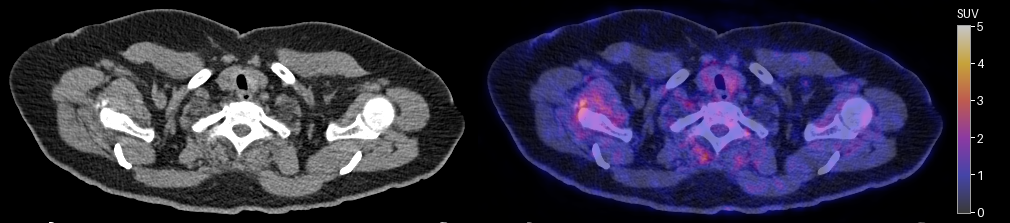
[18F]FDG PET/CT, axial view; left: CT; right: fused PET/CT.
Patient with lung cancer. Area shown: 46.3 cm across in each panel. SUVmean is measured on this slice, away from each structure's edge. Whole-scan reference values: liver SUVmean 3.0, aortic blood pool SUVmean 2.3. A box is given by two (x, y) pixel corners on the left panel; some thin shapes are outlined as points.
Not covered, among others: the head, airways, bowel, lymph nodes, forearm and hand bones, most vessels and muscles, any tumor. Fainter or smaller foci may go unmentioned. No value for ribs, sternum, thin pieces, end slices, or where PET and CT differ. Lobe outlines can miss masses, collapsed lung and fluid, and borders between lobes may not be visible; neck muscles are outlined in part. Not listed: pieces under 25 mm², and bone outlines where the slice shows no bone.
Lower neck and top of the chest.
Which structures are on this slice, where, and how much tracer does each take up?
Anatomy and uptake:
- Left thyroid lobe: (244, 69)-(262, 91); SUVmean about 1.8, below the liver
- Right thyroid lobe: (220, 67)-(243, 89)
- Left deep back muscles: (244, 142)-(270, 172); SUVmean about 1.3
- Right deep back muscles: (204, 142)-(233, 167); SUVmean about 1.7
- Left clavicle: (271, 63)-(294, 83)
- Right clavicle: (188, 69)-(210, 88)
- Left humerus: (360, 97)-(393, 132); SUVmean about 1.0
- Right humerus: (104, 100)-(118, 107)
- Left scapula: (326, 114)-(379, 141) and (340, 150)-(361, 173); SUVmean about 1.1
- Right scapula: (100, 107)-(153, 142) and (114, 143)-(130, 168); SUVmean about 1.5
- Vertebrae (parts of two levels): (230, 102)-(256, 113) and outline (231, 111) (239, 114) (253, 112) (258, 122) (272, 132) (273, 138) (254, 138) (237, 152) (227, 136) (221, 133) (211, 136) (208, 129) (223, 123); SUVmean about 1.3
- Right rib: (193, 111)-(223, 131)
- Left rib: (261, 113)-(289, 136)